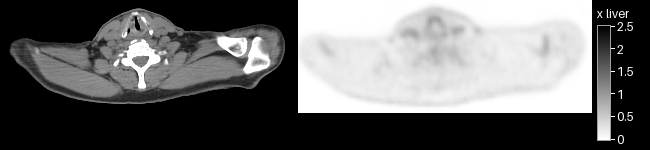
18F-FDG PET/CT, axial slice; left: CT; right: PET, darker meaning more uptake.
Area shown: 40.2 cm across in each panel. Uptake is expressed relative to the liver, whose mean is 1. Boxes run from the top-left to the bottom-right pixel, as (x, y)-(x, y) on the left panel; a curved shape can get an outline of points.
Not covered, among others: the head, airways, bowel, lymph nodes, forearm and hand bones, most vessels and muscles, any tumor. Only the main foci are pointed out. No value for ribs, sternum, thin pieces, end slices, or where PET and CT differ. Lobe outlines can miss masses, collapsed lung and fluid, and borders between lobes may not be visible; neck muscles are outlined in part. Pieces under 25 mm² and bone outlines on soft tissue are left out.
The slice passes through the lower neck.
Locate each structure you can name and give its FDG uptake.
Outlined structures:
Left paraspinal muscles (part): (145, 66)-(163, 84); about 0.3 x liver
Right paraspinal muscles (part): (115, 69)-(134, 85); about 0.3 x liver
Left clavicle: (216, 36)-(246, 55); about 0.3 x liver
Left scapula: (244, 37)-(268, 73); about 0.2 x liver
Vertebrae (parts of two levels): outline (136, 42) (145, 42) (151, 49) (165, 51) (158, 55) (160, 60) (150, 64) (143, 72) (144, 87) (139, 87) (139, 73) (131, 65) (121, 61) (128, 57) (127, 52) (119, 56) and (164, 59)-(167, 63) and (113, 60)-(118, 65); about 0.7 x liver